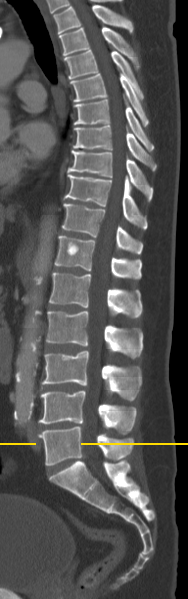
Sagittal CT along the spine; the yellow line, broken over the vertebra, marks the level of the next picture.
Level: L5.
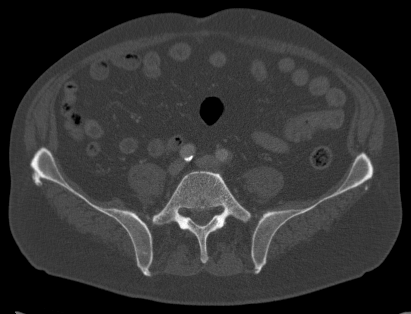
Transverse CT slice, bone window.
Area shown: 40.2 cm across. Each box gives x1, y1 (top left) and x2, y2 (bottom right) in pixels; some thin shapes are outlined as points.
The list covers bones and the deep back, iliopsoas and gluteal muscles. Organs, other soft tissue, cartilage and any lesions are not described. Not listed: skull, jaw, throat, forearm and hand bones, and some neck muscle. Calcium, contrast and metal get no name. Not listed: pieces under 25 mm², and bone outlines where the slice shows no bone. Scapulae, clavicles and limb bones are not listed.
L5 vertebra at outline 196,171 219,174 236,202 250,214 246,222 227,216 221,227 207,234 206,262 200,259 199,240 189,228 180,228 175,220 169,224 153,224 154,215 167,205 180,180. Left hip bone: outline 362,152 372,165 372,176 364,183 366,190 359,185 280,225 270,240 266,262 256,273 251,243 263,214 306,208 332,194 347,179 354,160. The right hip bone is at outline 40,148 52,154 61,176 80,194 105,208 133,212 147,226 152,238 149,276 137,265 130,235 113,217 91,207 52,180 42,179 39,185 34,182 31,160. The left deep back muscles are at x1=211 y1=238 x2=247 y2=274. Right deep back muscles at x1=157 y1=235 x2=198 y2=274. The left gluteus medius is at outline 351,189 359,189 359,199 343,216 317,231 303,244 282,253 273,253 271,246 283,226. Right gluteus medius at outline 45,185 55,186 86,209 112,220 129,238 130,251 126,253 101,237 74,227 51,205 43,193. The left psoas is at x1=242 y1=168 x2=281 y2=197. Right psoas at x1=130 y1=165 x2=164 y2=197.